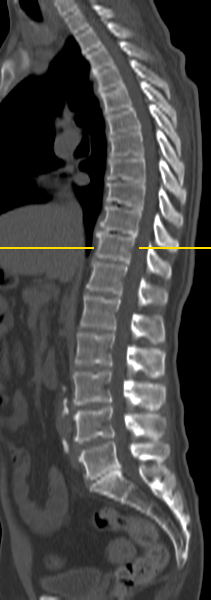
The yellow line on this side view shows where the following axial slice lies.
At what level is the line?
The slice is at T11.
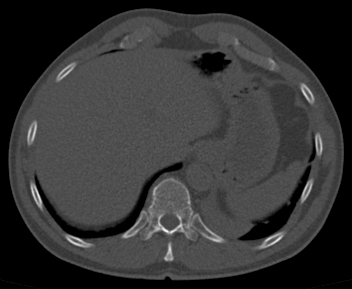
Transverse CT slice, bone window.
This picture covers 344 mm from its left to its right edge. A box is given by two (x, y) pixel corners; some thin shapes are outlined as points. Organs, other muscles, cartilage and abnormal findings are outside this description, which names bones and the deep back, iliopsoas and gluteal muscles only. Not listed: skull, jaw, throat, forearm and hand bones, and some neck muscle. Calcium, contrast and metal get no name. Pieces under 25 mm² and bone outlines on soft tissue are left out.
On this slice:
- Part of T10: (163, 243)-(172, 260)
- T11 vertebra: (139, 178)-(198, 240)
- Left 6th rib: (269, 59)-(275, 69)
- Left 7th rib: (299, 82)-(312, 103)
- Left 8th rib: (315, 133)-(322, 155)
- Left 9th rib: (301, 178)-(312, 201)
- Left 10th rib: (258, 232)-(285, 247)
- Left 11th rib: outline (195, 214) (215, 235) (226, 241) (223, 243) (214, 241) (197, 231) (191, 223)
- Right 7th rib: (56, 62)-(75, 80)
- Right 8th rib: (27, 119)-(37, 144)
- Right 9th rib: (30, 181)-(41, 209)
- Right 10th rib: (64, 233)-(92, 246)
- Right 11th rib: (121, 211)-(148, 238)
- Left deep back muscles: (175, 238)-(237, 266)
- Right deep back muscles: (101, 238)-(165, 263)